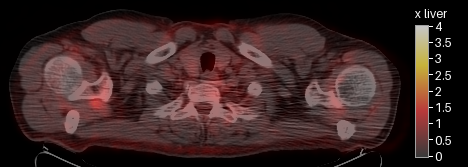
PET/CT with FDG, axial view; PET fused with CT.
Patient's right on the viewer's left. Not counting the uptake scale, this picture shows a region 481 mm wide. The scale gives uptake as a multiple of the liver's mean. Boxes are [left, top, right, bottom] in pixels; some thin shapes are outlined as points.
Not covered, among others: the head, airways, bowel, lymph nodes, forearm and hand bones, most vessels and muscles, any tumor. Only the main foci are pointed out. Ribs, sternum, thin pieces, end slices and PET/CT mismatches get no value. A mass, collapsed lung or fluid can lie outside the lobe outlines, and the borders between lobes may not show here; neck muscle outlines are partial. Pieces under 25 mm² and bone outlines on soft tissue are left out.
The slice passes through the thoracic inlet.
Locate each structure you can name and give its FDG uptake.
| Structure | Location | Uptake |
|---|---|---|
| left lobe of the thyroid | [213, 49, 229, 69] | - |
| right lobe of the thyroid | [180, 48, 202, 75] | about 0.6 x liver |
| left paraspinal muscles | [210, 119, 237, 141] | about 0.3 x liver |
| right paraspinal muscles | [171, 118, 198, 139] | about 0.3 x liver |
| left clavicle | [240, 44, 272, 68] | - |
| right clavicle | [145, 43, 174, 65] | about 0.2 x liver |
| left humerus | [333, 65, 376, 108] | about 0.1 x liver |
| right humerus | [44, 55, 83, 96] | about 0.3 x liver |
| left scapula | [305, 81, 341, 107] and [337, 120, 356, 137] | about 0.3 x liver |
| right scapula | [66, 72, 112, 100] and [64, 110, 78, 132] | about 0.6 x liver |
| vertebrae (parts of two levels) | [188, 82, 219, 102] and [210, 102, 235, 121] and [171, 103, 196, 119] | about 0.7 x liver |
| right ribs | [146, 80, 161, 94] and [154, 97, 182, 116] | - |
| left ribs | [247, 81, 261, 95] and [225, 102, 256, 119] | - |